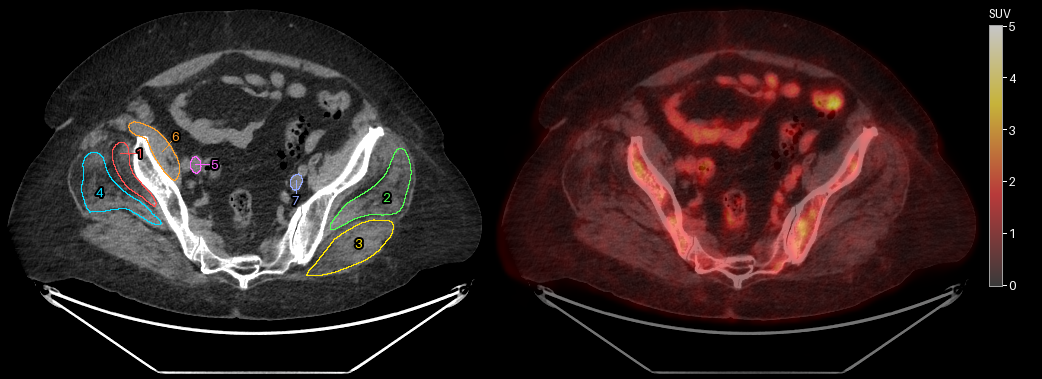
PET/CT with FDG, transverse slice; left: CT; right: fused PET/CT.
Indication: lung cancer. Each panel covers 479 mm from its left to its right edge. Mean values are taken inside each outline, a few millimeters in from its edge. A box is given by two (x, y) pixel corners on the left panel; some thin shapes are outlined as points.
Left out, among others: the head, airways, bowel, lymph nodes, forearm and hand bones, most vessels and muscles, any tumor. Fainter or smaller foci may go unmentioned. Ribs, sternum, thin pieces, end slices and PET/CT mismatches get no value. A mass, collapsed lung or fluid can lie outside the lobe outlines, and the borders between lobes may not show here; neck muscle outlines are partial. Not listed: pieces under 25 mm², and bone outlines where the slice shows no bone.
The slice passes through the pelvis.
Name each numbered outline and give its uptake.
1: right gluteus minimus, SUVmean 0.6
2: left gluteus medius, SUVmean 0.6
3: left gluteus maximus, SUVmean 0.7
4: right gluteus medius, SUVmean 0.6
5: right iliac vein
6: right iliopsoas, SUVmean 0.7
7: left iliac vein
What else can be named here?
Left iliac artery: (298, 165)-(306, 175)
Right iliac artery: (181, 157)-(189, 169)
Right gluteus maximus: (84, 211)-(198, 283); SUVmean 0.7
Left gluteus minimus: outline (382, 138) (389, 141) (391, 148) (381, 172) (371, 183) (339, 201) (341, 193) (363, 177) (372, 149); SUVmean 0.8
Left iliopsoas: (306, 128)-(366, 190); SUVmean 0.6
Left ilium: outline (378, 127) (383, 134) (370, 150) (364, 174) (332, 200) (313, 254) (307, 262) (299, 263) (294, 236) (302, 206) (339, 175) (370, 129); SUVmean 1.8
Right ilium: outline (140, 137) (146, 138) (152, 157) (179, 192) (188, 227) (197, 238) (190, 256) (184, 253) (157, 198) (135, 172) (133, 151); SUVmean 1.8
Sacrum: outline (296, 213) (298, 218) (291, 242) (297, 259) (282, 273) (261, 273) (249, 279) (246, 287) (241, 287) (238, 279) (225, 270) (204, 273) (201, 263) (194, 259) (201, 238) (220, 259) (256, 256) (270, 264) (277, 258) (279, 243); SUVmean 1.4